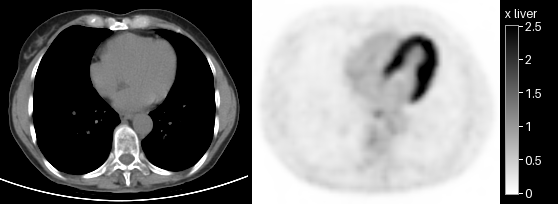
18F-FDG PET/CT, axial view; CT on the left, PET in inverted gray scale on the right.
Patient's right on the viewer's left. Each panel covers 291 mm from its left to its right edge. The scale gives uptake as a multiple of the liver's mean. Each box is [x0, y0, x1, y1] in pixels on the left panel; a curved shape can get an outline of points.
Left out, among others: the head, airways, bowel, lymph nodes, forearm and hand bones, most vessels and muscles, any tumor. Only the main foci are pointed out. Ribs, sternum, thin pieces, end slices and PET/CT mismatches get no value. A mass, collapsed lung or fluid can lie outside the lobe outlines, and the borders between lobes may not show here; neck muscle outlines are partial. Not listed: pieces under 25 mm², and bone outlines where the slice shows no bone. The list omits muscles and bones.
The slice passes through the chest.
| Structure | Location | Uptake |
|---|---|---|
| left lower lobe | [142, 74, 214, 171] | mean uptake 0.2 times the liver's |
| right lower lobe | [33, 87, 119, 173] | mean uptake 0.2 times the liver's |
| right middle lobe | [34, 26, 111, 91] | mean uptake 0.2 times the liver's |
| left upper lobe | outline 158,29 180,34 191,41 206,59 211,73 202,74 175,90 186,64 184,48 177,38 168,34 161,35 | mean uptake 0.2 times the liver's |
| myocardium | outline 157,43 169,45 178,60 173,85 161,99 156,99 155,96 166,85 172,67 171,58 166,51 159,50 146,67 131,70 | peak above 2.5 times the liver's mean, the top of the scale |
| left atrium | [112, 84, 154, 111] | mean uptake 0.7 times the liver's |
| right atrium | [87, 54, 121, 95] | mean uptake 0.7 times the liver's |
| left ventricle | [128, 51, 171, 95] | mean uptake 0.9 times the liver's |
| right ventricle | [106, 33, 157, 71] | mean uptake 0.7 times the liver's |
| aorta | [133, 114, 152, 136] | mean uptake 0.7 times the liver's |